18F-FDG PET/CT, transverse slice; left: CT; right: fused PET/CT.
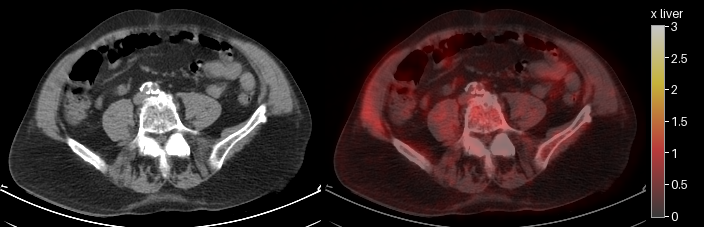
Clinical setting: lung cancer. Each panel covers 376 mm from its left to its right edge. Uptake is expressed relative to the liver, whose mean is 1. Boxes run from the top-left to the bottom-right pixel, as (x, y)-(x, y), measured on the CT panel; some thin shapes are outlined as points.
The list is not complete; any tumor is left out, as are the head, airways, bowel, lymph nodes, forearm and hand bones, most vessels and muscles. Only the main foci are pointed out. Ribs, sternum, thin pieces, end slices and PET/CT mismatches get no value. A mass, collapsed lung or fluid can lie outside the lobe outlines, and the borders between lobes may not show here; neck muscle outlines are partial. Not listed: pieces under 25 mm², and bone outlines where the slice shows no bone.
Lower abdomen, at the iliac crests.
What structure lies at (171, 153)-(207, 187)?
Left deep back muscles, mean uptake 0.3 times the liver's.
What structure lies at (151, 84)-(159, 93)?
Left common iliac artery.
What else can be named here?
Right ilium: outline (69, 139) (97, 156) (102, 162) (102, 167) (97, 168) (76, 153) (69, 145)
Right common iliac artery: (141, 83)-(150, 93)
Right deep back muscles: (110, 152)-(160, 192); mean uptake 0.3 times the liver's
Vertebra: (131, 97)-(195, 146) and (167, 140)-(184, 155) and (144, 141)-(158, 155) and (161, 156)-(166, 169); mean uptake 0.8 times the liver's
Right psoas: (103, 100)-(133, 140); mean uptake 0.6 times the liver's
Left psoas: (183, 93)-(218, 126); mean uptake 0.5 times the liver's
Left gluteus medius: (231, 132)-(258, 155)
Left ilium: outline (261, 106) (265, 107) (265, 120) (228, 150) (218, 168) (211, 164) (210, 157) (214, 147) (243, 128); mean uptake 0.6 times the liver's